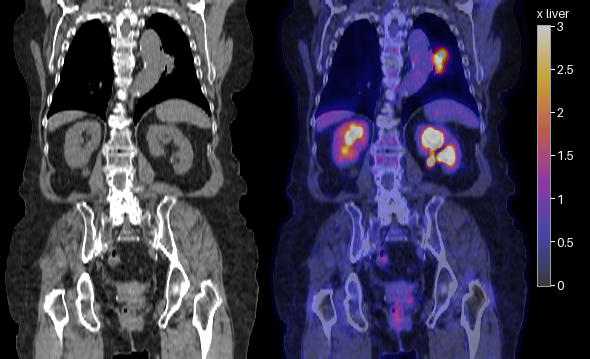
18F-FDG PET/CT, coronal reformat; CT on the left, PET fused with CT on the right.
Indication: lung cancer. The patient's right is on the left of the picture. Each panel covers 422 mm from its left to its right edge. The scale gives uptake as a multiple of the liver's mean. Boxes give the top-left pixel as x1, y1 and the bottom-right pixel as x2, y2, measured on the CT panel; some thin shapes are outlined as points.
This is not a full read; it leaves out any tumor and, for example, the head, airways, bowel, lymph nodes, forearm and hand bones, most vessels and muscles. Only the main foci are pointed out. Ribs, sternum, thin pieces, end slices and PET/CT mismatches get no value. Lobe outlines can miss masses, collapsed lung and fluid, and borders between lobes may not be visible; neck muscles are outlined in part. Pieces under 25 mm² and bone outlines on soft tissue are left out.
The plane lies in the back part of the trunk.
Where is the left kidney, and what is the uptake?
At x1=146 y1=125 x2=193 y2=174; above 3 times the liver's mean, the top of the scale.
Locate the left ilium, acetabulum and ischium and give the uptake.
At x1=156 y1=197 x2=188 y2=327; mean uptake 0.4 times the liver's.
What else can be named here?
Left psoas: x1=137 y1=153 x2=153 y2=183; mean uptake 0.3 times the liver's
Liver: x1=48 y1=109 x2=85 y2=130; mean uptake on this slice 0.9 times the whole liver's mean
Aorta: x1=131 y1=28 x2=161 y2=96; mean uptake 0.7 times the liver's
Left deep back muscles: x1=132 y1=0 x2=148 y2=11
Left lower lobe: outline 180,47 183,47 184,50 190,50 194,71 201,93 204,99 207,100 210,115 202,105 192,102 191,99 184,99 183,96 169,96 168,99 161,99 160,102 154,102 153,105 145,108 135,124 136,106 139,100 156,86 161,77 162,69 165,69 166,75 176,75 179,71 184,58 and outline 148,19 160,22 167,36 171,37 173,43 177,44 177,46 166,46 165,49 162,46 162,37 159,36 158,31 154,27 146,27; mean uptake 0.3 times the liver's
Right kidney: x1=64 y1=119 x2=101 y2=174; mean uptake 1.8 times the liver's
Left femur: x1=193 y1=281 x2=221 y2=358; mean uptake 0.2 times the liver's
Right lower lobe: x1=48 y1=34 x2=113 y2=118; mean uptake 0.3 times the liver's
Right gluteus medius: x1=49 y1=209 x2=82 y2=264; mean uptake 0.4 times the liver's
Right upper lobe: x1=72 y1=19 x2=107 y2=46; mean uptake 0.2 times the liver's
Left gluteus medius: x1=172 y1=203 x2=218 y2=277; mean uptake 0.3 times the liver's
Sacrum: x1=98 y1=215 x2=122 y2=249 and x1=130 y1=212 x2=156 y2=246 and x1=118 y1=231 x2=138 y2=239; mean uptake 0.5 times the liver's
Left gluteus minimus: x1=183 y1=259 x2=190 y2=271
Vertebrae (parts of 16 levels): x1=125 y1=0 x2=130 y2=8 and x1=138 y1=6 x2=146 y2=15 and x1=118 y1=9 x2=136 y2=18 and x1=110 y1=16 x2=122 y2=24 and x1=130 y1=19 x2=136 y2=24 and x1=116 y1=25 x2=133 y2=46 and x1=114 y1=44 x2=132 y2=58 and x1=114 y1=59 x2=134 y2=68 and x1=116 y1=69 x2=131 y2=80 and x1=118 y1=81 x2=129 y2=90 and x1=120 y1=94 x2=123 y2=99 and x1=111 y1=109 x2=123 y2=121 and x1=110 y1=122 x2=127 y2=127 and x1=108 y1=131 x2=132 y2=149 and x1=105 y1=150 x2=133 y2=171 and x1=107 y1=172 x2=115 y2=183 and x1=124 y1=172 x2=132 y2=180 and x1=104 y1=181 x2=142 y2=208 and x1=110 y1=197 x2=138 y2=214; mean uptake 0.8 times the liver's
Right ribs: x1=76 y1=12 x2=109 y2=24 and x1=110 y1=25 x2=114 y2=33 and x1=67 y1=28 x2=74 y2=36 and x1=112 y1=37 x2=114 y2=46 and x1=61 y1=41 x2=67 y2=52 and x1=58 y1=56 x2=63 y2=68 and x1=55 y1=72 x2=58 y2=83 and x1=48 y1=94 x2=50 y2=105 and x1=42 y1=116 x2=46 y2=127 and x1=44 y1=144 x2=47 y2=155
Right gluteus maximus: x1=42 y1=253 x2=60 y2=289; mean uptake 0.3 times the liver's
Right hip bone: x1=76 y1=272 x2=99 y2=333; mean uptake 0.5 times the liver's
Left scapula: outline 200,0 204,0 203,18 207,55 210,65 214,69 213,80 208,80 203,19 192,8 194,3 199,3; mean uptake 0.4 times the liver's
Right femur: x1=44 y1=290 x2=68 y2=342; mean uptake 0.3 times the liver's
Left ribs: x1=146 y1=6 x2=179 y2=21 and x1=138 y1=19 x2=143 y2=27 and x1=183 y1=25 x2=189 y2=36 and x1=135 y1=28 x2=138 y2=36 and x1=190 y1=41 x2=195 y2=49 and x1=195 y1=56 x2=199 y2=65 and x1=197 y1=69 x2=201 y2=80 and x1=202 y1=84 x2=206 y2=96 and x1=210 y1=103 x2=213 y2=111 and x1=213 y1=122 x2=215 y2=130 and x1=208 y1=144 x2=210 y2=155
Right psoas: x1=89 y1=153 x2=102 y2=193; mean uptake 0.4 times the liver's
Spleen: x1=155 y1=100 x2=210 y2=127; mean uptake 0.7 times the liver's
Right scapula: outline 57,0 63,0 65,6 77,6 77,8 76,11 69,11 68,15 64,15 61,19 55,37 52,71 50,71 50,59 53,52 56,28 63,15 62,6 59,5
Right ilium: x1=77 y1=203 x2=98 y2=261; mean uptake 0.6 times the liver's
Left upper lobe: outline 156,12 161,12 161,15 167,16 168,19 174,19 175,24 187,37 190,49 184,49 183,46 178,46 177,43 174,43 172,37 168,36 165,28 162,27 161,22 154,21 151,18 151,16 156,15
Right deep back muscles: x1=108 y1=0 x2=124 y2=11; mean uptake 0.3 times the liver's
Increased uptake in or close to the left kidney lies at x1=154 y1=128 x2=186 y2=168; peak above 3 times the liver's mean, the top of the scale. On PET there is increased uptake at x1=74 y1=125 x2=94 y2=155, in or next to the right kidney (peak above 3 times the liver's mean, the top of the scale).
Focal uptake in the left lung field, in or next to the left lower lobe, at x1=164 y1=47 x2=180 y2=74: peak above 3 times the liver's mean, the top of the scale.